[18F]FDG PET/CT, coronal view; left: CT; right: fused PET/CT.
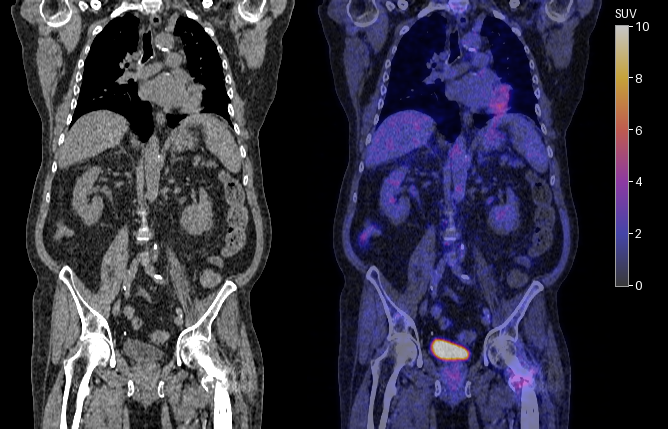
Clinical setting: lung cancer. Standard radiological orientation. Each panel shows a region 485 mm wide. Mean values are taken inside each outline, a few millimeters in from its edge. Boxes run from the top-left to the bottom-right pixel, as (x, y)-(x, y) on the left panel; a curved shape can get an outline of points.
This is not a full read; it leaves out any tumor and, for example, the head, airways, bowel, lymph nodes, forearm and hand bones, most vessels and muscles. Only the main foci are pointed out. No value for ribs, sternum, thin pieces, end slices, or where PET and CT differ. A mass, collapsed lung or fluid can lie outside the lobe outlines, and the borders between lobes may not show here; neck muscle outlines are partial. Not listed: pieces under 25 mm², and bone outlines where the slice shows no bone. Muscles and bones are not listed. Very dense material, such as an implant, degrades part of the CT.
The plane lies in the middle of the trunk.
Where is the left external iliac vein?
At (174, 315)-(182, 325).
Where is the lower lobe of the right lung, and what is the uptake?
At (70, 77)-(151, 140); mean SUV 0.7, well below the liver.
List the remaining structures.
Left iliac artery: (154, 274)-(163, 282) and (176, 307)-(182, 316)
Pulmonary artery: (124, 64)-(158, 78) and (165, 52)-(181, 68); mean SUV 1.7, below the liver
Liver: (58, 111)-(127, 169); mean SUV 2.2
Bladder: (124, 339)-(162, 359); peak above the display maximum of SUV 10
Heart muscle: (181, 86)-(201, 111); mean SUV 3.3, above the liver
Middle lobe of the right lung: (95, 73)-(119, 80)
Spleen: (179, 114)-(240, 173); mean SUV 1.8, below the liver
Lower lobe of the left lung: (201, 81)-(229, 123) and (166, 116)-(184, 126); mean SUV 0.8, well below the liver
Stomach with its contents: (171, 129)-(197, 151); mean SUV 2.1, similar to the liver
Upper lobe of the left lung: (174, 19)-(222, 85); mean SUV 0.8, well below the liver
Left atrium: (142, 75)-(184, 106); mean SUV 1.7, below the liver
Left kidney: (181, 187)-(212, 233); mean SUV 1.8, below the liver
Aorta: (144, 135)-(159, 201) and (154, 34)-(172, 48); mean SUV 2.2, similar to the liver
Pancreas: (204, 161)-(215, 168)
Right iliac artery: (123, 279)-(129, 289)
Right kidney: (72, 167)-(102, 224); mean SUV 1.9, similar to the liver
Right iliac vein: (124, 259)-(137, 282) and (112, 300)-(119, 316); mean SUV 1.3, below the liver
Upper lobe of the right lung: (83, 15)-(137, 76); mean SUV 0.6, well below the liver
Portal or splenic vein: (194, 157)-(200, 162)
Left iliac vein: (144, 260)-(153, 274)
Left common iliac artery: (152, 244)-(158, 261)
Right adrenal: (118, 144)-(125, 154)
Left adrenal: (171, 152)-(182, 164)